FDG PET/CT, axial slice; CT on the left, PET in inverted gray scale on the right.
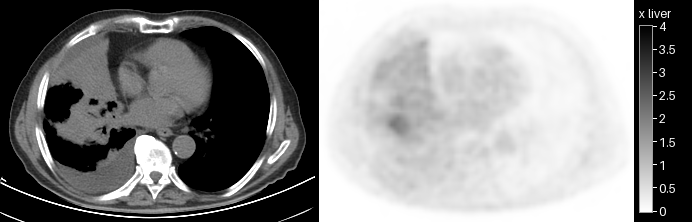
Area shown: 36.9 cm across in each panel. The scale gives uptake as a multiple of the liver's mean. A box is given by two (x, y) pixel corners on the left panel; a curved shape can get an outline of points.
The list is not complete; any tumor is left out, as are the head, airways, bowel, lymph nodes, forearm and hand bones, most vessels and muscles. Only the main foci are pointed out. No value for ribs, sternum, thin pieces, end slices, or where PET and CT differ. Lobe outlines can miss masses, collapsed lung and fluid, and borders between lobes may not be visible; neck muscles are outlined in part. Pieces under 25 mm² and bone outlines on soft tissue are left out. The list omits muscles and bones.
The slice passes through the chest.
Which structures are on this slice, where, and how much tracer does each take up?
| Structure | Location | Uptake |
|---|---|---|
| lower lobe of the left lung | (179, 95)-(269, 190) | about 0.2 x liver |
| lower lobe of the right lung | outline (45, 122) (47, 129) (54, 133) (54, 138) (58, 139) (60, 144) (64, 142) (72, 146) (68, 152) (74, 155) (73, 160) (78, 164) (78, 168) (69, 164) (69, 161) (63, 163) (54, 156) (44, 127) and (48, 95)-(64, 102) and (97, 148)-(105, 154) | - |
| upper lobe of the left lung | (184, 27)-(268, 114) | about 0.2 x liver |
| heart muscle | (174, 62)-(210, 107) | about 0.6 x liver |
| left atrium | (129, 93)-(183, 126) | about 0.8 x liver |
| right atrium | (117, 57)-(144, 94) | about 0.8 x liver |
| left ventricle | (171, 76)-(184, 96) | - |
| right ventricle | (140, 40)-(196, 70) | about 0.6 x liver |
| aorta | (173, 135)-(195, 158) and (148, 70)-(165, 90) | about 0.7 x liver |
There is a focus of increased uptake in the chest, right of the midline (up to 2.1 x liver), at (67, 113)-(91, 136). A focus of increased uptake lies in the chest, right of the midline, at (76, 96)-(85, 108); up to 1.5 x liver.